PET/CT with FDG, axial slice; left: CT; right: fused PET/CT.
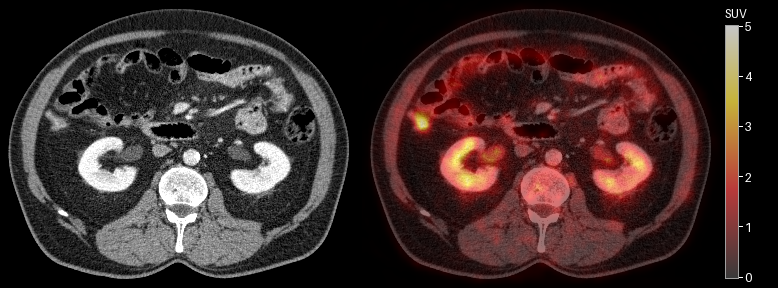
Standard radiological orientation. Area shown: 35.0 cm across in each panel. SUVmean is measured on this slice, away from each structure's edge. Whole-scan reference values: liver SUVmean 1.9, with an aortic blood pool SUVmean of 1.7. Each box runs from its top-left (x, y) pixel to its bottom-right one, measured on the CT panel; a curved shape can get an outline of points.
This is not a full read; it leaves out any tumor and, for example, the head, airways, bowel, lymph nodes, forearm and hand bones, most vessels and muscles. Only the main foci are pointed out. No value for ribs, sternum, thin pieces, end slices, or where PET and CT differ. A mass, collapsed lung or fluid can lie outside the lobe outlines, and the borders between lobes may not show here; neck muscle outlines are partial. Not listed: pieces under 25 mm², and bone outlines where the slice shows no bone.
Abdomen.
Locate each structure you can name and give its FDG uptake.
| Structure | Location | Uptake |
|---|---|---|
| left kidney | (231, 143) to (290, 192) | mean SUV 2.3, above the liver |
| right kidney | (79, 136) to (135, 191) | mean SUV 2.7, above the liver |
| aorta | (184, 149) to (199, 165) | - |
| IVC | (153, 144) to (169, 155) | - |
| left paraspinal muscles | (187, 224) to (258, 262) | mean SUV 0.6 |
| right paraspinal muscles | (100, 223) to (173, 262) | mean SUV 0.6 |
| left psoas muscle | (207, 178) to (224, 212) | - |
| right psoas muscle | (137, 183) to (156, 212) | mean SUV 0.7 |
| vertebra | (159, 167) to (207, 205) and outline (167, 210) (179, 218) (195, 215) (195, 219) (184, 226) (181, 235) (181, 245) (183, 246) (181, 251) (176, 251) (177, 224) (168, 219) | mean SUV 1.5 |
| right rib | (59, 210) to (67, 216) | - |
Further areas of uptake in the abdomen or pelvis: (58, 120) to (62, 127); SUV up to 4.5 here.